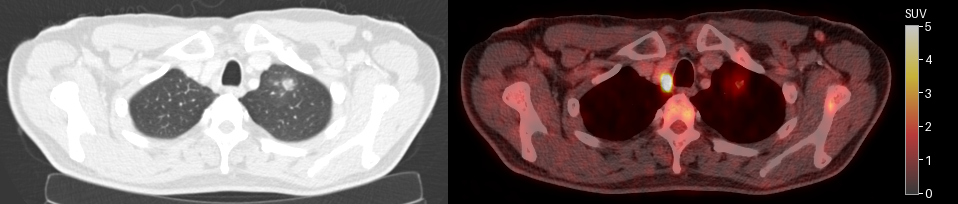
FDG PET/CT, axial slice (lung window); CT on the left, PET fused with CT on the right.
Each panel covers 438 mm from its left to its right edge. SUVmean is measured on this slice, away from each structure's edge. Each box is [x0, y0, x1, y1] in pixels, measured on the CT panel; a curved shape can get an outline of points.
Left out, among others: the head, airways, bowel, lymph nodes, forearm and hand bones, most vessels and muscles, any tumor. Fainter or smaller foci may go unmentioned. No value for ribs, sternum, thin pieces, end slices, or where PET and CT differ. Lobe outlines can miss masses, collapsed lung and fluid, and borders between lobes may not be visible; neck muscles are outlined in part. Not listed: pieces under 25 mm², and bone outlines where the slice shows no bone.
The slice passes through the chest.
Outlined structures:
- Left upper lobe: [240, 65, 331, 142]; SUVmean 0.5
- Right upper lobe: [129, 68, 209, 139]; SUVmean 0.4
- Left deep back muscles: [231, 143, 265, 168]; SUVmean 0.6
- Right deep back muscles: [185, 138, 219, 167]; SUVmean 0.6
- Left clavicle: [245, 25, 283, 50]; SUVmean 0.8
- Right clavicle: [164, 32, 213, 59]; SUVmean 0.7
- Left scapula: outline 378,84 392,87 397,92 397,99 380,118 372,144 377,161 365,167 362,147 355,144 331,157 309,176 307,172 317,160 362,131 369,119 374,88; SUVmean 1.3
- Right scapula: [51, 81, 93, 160]; SUVmean 1.2
- Vertebrae (parts of two levels): [215, 94, 233, 102] and [205, 100, 247, 171]; SUVmean 1.8
- Right ribs: [140, 65, 168, 84] and [117, 98, 127, 116] and [203, 110, 209, 121] and [124, 132, 145, 145]
- Left ribs: [280, 49, 311, 73] and [331, 85, 344, 102] and [326, 118, 344, 137] and [260, 139, 305, 155]
There is a focus of increased uptake in the chest, near the midline, next to the right upper lobe (peak above SUV 5, the top of the scale), at [208, 73, 219, 92].